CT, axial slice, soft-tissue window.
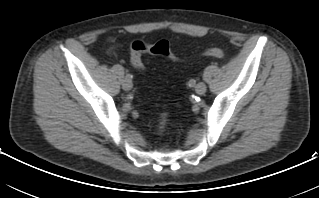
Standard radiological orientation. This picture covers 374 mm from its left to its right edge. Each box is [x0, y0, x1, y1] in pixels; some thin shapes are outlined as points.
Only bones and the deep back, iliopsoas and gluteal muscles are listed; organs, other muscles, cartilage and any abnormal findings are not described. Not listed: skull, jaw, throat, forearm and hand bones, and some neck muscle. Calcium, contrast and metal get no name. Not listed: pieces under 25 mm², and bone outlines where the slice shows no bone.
The slice passes through the pelvis.
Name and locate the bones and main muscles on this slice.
| Structure | Location |
|---|---|
| left iliac bone | outline 262,36 266,40 254,81 235,103 216,141 209,145 209,111 218,95 229,88 240,75 |
| right iliac bone | outline 61,46 82,64 94,83 111,98 118,118 118,141 114,140 91,104 77,89 |
| sacrum | [125, 137, 207, 170] |
| left gluteus maximus | outline 275,118 281,119 281,128 271,144 210,168 202,167 204,160 231,145 245,133 |
| right gluteus maximus | outline 41,116 60,122 118,153 132,168 128,171 121,170 57,146 41,129 38,121 |
| left gluteus medius | [235, 53, 288, 130] |
| right gluteus medius | [35, 58, 97, 130] |
| left gluteus minimus | outline 266,46 275,51 268,75 254,96 239,105 240,98 257,76 261,53 |
| right gluteus minimus | outline 54,52 60,55 71,80 88,102 91,113 68,94 59,80 52,65 |
| left iliopsoas muscle | outline 249,40 256,43 237,76 225,90 215,92 204,81 204,70 209,66 224,66 |
| right iliopsoas muscle | outline 72,44 80,46 105,67 122,68 124,77 115,92 107,93 95,82 81,61 71,52 |